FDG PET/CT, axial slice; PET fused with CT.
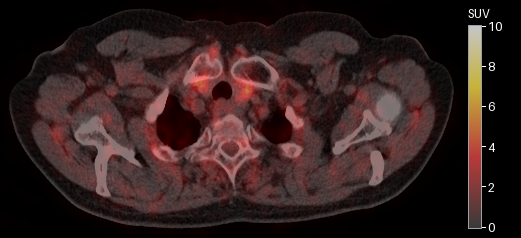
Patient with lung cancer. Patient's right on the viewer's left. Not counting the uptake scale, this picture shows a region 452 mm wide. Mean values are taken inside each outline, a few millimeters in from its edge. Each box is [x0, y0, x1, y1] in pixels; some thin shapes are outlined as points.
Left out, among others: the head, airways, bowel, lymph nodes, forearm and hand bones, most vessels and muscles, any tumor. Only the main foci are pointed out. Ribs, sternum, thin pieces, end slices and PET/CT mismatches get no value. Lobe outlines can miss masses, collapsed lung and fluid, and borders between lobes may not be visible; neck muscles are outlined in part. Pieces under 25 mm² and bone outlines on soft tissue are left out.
Lower neck and top of the chest.
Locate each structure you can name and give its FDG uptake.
[{"structure": "left upper lobe", "location": "[265, 114, 288, 141]"}, {"structure": "right upper lobe", "location": "[158, 99, 197, 148]", "uptake": "SUVmean about 0.9"}, {"structure": "left thyroid lobe", "location": "[229, 80, 250, 105]", "uptake": "overlapped by the focus"}, {"structure": "right thyroid lobe", "location": "[198, 78, 224, 97]"}, {"structure": "left deep back muscles", "location": "[238, 162, 271, 192]", "uptake": "SUVmean about 1.3"}, {"structure": "right deep back muscles", "location": "[191, 162, 227, 193]", "uptake": "SUVmean about 1.2"}, {"structure": "left clavicle", "location": "[232, 56, 281, 89]", "uptake": "SUVmean about 1.0"}, {"structure": "right clavicle", "location": "[182, 53, 221, 84]", "uptake": "SUVmean about 1.7"}, {"structure": "left humerus", "location": "[370, 91, 402, 124]", "uptake": "SUVmean about 0.4"}, {"structure": "left scapula", "location": "outline 368,108 379,121 392,125 388,134 369,143 384,162 382,178 375,184 370,183 372,164 364,142 351,144 336,157 332,150 337,141 360,125", "uptake": "SUVmean about 0.7"}, {"structure": "right scapula", "location": "outline 91,116 102,121 112,138 132,149 136,162 117,154 109,157 106,167 108,195 96,191 96,147 79,142 74,133 78,123", "uptake": "SUVmean about 0.8"}, {"structure": "vertebrae (parts of two levels)", "location": "[214, 116, 242, 128] and outline 240,126 250,147 261,149 262,153 238,165 233,182 225,168 214,159 191,161 197,151 211,145 215,134 236,131", "uptake": "SUVmean about 1.6"}, {"structure": "right ribs", "location": "[146, 89, 167, 122] and [193, 130, 210, 147] and [154, 146, 179, 161]"}, {"structure": "left ribs", "location": "[286, 108, 302, 127] and [249, 128, 258, 138] and [278, 143, 301, 156]"}]
There is a focus of increased uptake at the edge of the left thyroid lobe (peak SUV 4.8 in this picture), at [235, 80, 253, 99]. Focal uptake at the edge of the right thyroid lobe, at [192, 80, 207, 91]: peak SUV 4.5 in this picture. There is a focus of increased uptake in the lower neck or upper chest, right of the midline, next to the right clavicle (peak SUV 4.2 in this picture), at [210, 48, 216, 54].